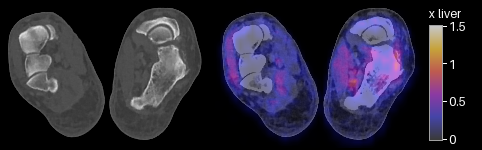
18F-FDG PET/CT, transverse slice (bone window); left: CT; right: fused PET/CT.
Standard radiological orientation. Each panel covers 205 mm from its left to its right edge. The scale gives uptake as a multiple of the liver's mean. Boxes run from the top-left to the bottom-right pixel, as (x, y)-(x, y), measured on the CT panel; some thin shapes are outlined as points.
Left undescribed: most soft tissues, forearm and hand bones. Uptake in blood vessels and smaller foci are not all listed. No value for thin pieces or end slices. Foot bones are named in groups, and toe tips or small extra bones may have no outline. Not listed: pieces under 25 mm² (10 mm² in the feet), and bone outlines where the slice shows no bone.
Ankle or foot level.
Outlined structures:
- Left tarsal bones: (129, 16)-(186, 112); mean uptake 0.3 times the liver's
- Right tarsal bones: (18, 22)-(57, 93); mean uptake 0.1 times the liver's